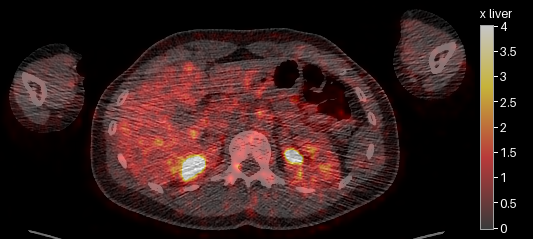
[18F]FDG PET/CT, axial view; PET fused with CT.
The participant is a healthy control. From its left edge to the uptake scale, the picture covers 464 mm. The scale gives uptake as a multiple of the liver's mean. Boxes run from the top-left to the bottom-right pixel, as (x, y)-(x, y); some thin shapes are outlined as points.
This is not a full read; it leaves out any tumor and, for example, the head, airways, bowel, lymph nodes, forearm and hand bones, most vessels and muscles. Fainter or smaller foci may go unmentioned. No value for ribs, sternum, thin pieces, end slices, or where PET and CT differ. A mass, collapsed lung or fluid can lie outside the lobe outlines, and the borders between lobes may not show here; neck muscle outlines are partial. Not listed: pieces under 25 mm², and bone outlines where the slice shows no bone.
Abdomen.
[{"structure": "left kidney", "location": "(285, 134)-(339, 184)", "uptake": "mean uptake 1.3 times the liver's"}, {"structure": "right kidney", "location": "(177, 139)-(219, 178)", "uptake": "above 4 times the liver's mean, the top of the scale"}, {"structure": "liver", "location": "(117, 59)-(281, 185)", "uptake": "here 1.0 times the whole liver's mean"}, {"structure": "pancreas", "location": "outline (260, 89) (290, 100) (298, 108) (302, 121) (312, 128) (293, 131) (283, 121) (270, 96) (265, 93) (255, 98) (246, 96) and (320, 132)-(328, 138)", "uptake": "mean uptake 0.6 times the liver's"}, {"structure": "spleen", "location": "(345, 126)-(367, 170)"}, {"structure": "stomach", "location": "(265, 59)-(302, 98)", "uptake": "mean uptake 0.2 times the liver's"}, {"structure": "aorta", "location": "(251, 109)-(273, 130)", "uptake": "mean uptake 0.9 times the liver's"}, {"structure": "inferior vena cava", "location": "(207, 112)-(238, 135)", "uptake": "mean uptake 0.8 times the liver's"}, {"structure": "left deep back muscles", "location": "(253, 186)-(317, 216)", "uptake": "mean uptake 0.2 times the liver's"}, {"structure": "right deep back muscles", "location": "(176, 186)-(244, 213)", "uptake": "mean uptake 0.2 times the liver's"}, {"structure": "left humerus", "location": "(428, 42)-(455, 73)", "uptake": "mean uptake 0.3 times the liver's"}, {"structure": "right humerus", "location": "(22, 72)-(46, 105)", "uptake": "mean uptake 0.4 times the liver's"}, {"structure": "vertebra", "location": "(212, 130)-(283, 186)", "uptake": "mean uptake 1.0 times the liver's"}, {"structure": "right ribs", "location": "(118, 90)-(127, 105) and (108, 121)-(115, 134) and (118, 154)-(126, 166) and (148, 183)-(161, 193) and (184, 186)-(198, 190)"}, {"structure": "left ribs", "location": "(356, 87)-(365, 100) and (369, 112)-(375, 123) and (367, 144)-(372, 157) and (339, 175)-(351, 188) and (296, 187)-(314, 191)"}]
Increased uptake in or close to the left kidney lies at (284, 148)-(303, 165), (308, 148)-(314, 155) and (320, 165)-(329, 170); highest among them: peak above 4 times the liver's mean, the top of the scale. On PET there is increased uptake at (171, 154)-(205, 181), in or next to the right kidney (peak above 4 times the liver's mean, the top of the scale).